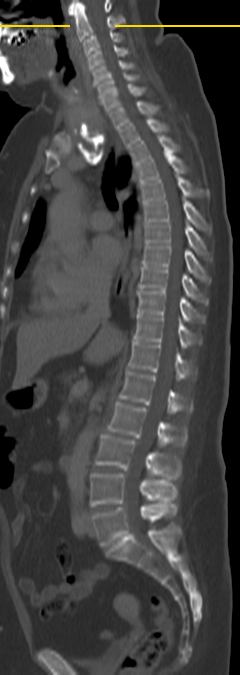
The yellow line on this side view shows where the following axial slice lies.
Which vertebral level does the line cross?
The line runs through the body of C2.
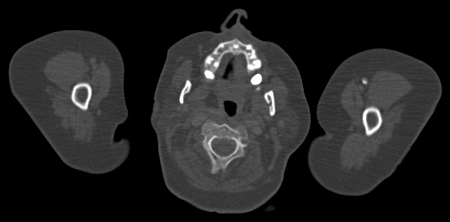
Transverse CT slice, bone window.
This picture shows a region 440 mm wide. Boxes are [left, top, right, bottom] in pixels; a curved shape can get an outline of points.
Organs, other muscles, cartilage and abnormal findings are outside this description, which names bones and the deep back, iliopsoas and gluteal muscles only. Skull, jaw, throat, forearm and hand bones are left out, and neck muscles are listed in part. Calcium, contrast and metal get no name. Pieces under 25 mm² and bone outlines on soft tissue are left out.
C2 at [201, 121, 248, 172]. The left humerus is at [362, 104, 382, 135]. The right humerus is at [71, 81, 91, 110].